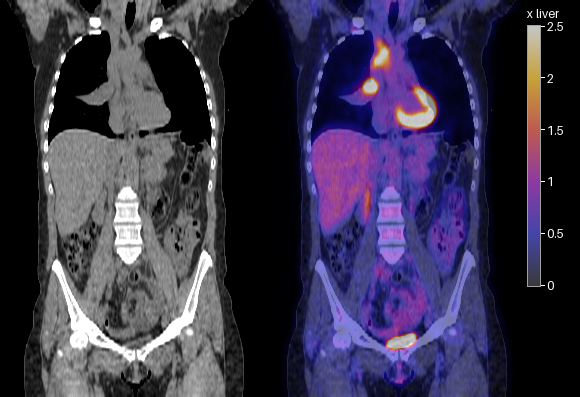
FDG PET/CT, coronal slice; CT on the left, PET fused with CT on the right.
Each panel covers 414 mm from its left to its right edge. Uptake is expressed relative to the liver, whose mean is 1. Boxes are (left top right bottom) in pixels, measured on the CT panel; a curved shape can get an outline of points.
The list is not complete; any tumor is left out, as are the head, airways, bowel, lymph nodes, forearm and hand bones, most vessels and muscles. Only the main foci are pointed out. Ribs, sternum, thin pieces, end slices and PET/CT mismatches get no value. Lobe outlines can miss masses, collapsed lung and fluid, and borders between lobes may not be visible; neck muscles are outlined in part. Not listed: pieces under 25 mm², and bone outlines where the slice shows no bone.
The plane lies in the middle of the trunk.
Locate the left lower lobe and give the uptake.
At (159 97 210 143) and (140 131 145 133); mean uptake 0.2 times the liver's.
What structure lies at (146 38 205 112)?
Left upper lobe, mean uptake 0.2 times the liver's.
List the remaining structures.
Right external iliac or femoral vein: (98 309 104 327)
Stomach: (140 134 172 165); mean uptake 0.8 times the liver's
Left femur: (186 325 191 333)
Left iliopsoas: outline 141,209 145,209 156,240 169,259 175,278 175,287 180,288 181,284 196,269 194,283 186,297 182,312 177,318 172,318 170,315 164,294 157,283 151,263 146,255 142,233 143,219 and (181 338 197 362); mean uptake 0.3 times the liver's
Left clavicle: (151 19 161 30)
Right middle lobe: (80 91 87 93)
Left ventricle: (137 94 166 124); mean uptake 2.1 times the liver's
Left thyroid lobe: (135 0 142 18)
Inferior vena cava: (105 116 123 199); mean uptake 0.7 times the liver's
Vertebrae (parts of four levels): (119 188 135 199) and (114 203 139 221) and (115 225 141 243) and (117 247 139 262); mean uptake 0.8 times the liver's
Right ribs: (89 25 99 33) and (75 38 81 43) and (61 53 64 62) and (56 72 58 80) and (52 88 55 96) and (49 106 52 112) and (45 122 48 130) and (44 141 47 152) and (44 163 47 171) and (49 184 52 193)
Right iliac vein: (111 256 120 268)
Right hip bone: outline 55,259 59,263 67,287 79,306 82,315 89,322 93,322 108,341 113,341 114,344 124,347 125,350 133,350 134,358 131,359 131,362 121,352 117,352 116,349 110,349 109,346 97,346 96,343 91,343 86,333 82,333 81,330 73,330 64,291 58,275 52,268; mean uptake 0.5 times the liver's
Right femur: (70 331 87 349); mean uptake 0.5 times the liver's
Right gluteus medius: (41 275 58 346); mean uptake 0.4 times the liver's
Right upper lobe: (56 34 109 96); mean uptake 0.3 times the liver's
Liver: (49 128 111 237) and (116 141 125 158) and (142 134 156 143); here 1.0 times the whole liver's mean
Right thyroid lobe: (121 0 126 18)
Right iliac artery: (107 269 115 287)
Pulmonary artery: (134 63 150 80); mean uptake 0.8 times the liver's
Left gluteus medius: (205 269 220 330); mean uptake 0.3 times the liver's
Left gluteus minimus: (198 284 209 330); mean uptake 0.3 times the liver's
Left external iliac or femoral vein: (162 313 168 327)
Right clavicle: (91 19 99 27)
Urinary bladder: (126 334 151 349); peak above 2.5 times the liver's mean, the top of the scale
Left atrium: (129 100 142 115)
Left ribs: (159 34 169 40) and (183 41 187 49) and (195 59 199 65) and (200 72 204 77) and (204 84 208 93) and (207 100 210 108) and (211 119 214 127) and (211 138 214 149) and (211 156 214 168) and (209 181 211 190)
Right atrium: (109 94 126 121); mean uptake 0.7 times the liver's
Right iliopsoas: outline 107,213 110,213 112,225 111,262 94,321 88,321 81,312 75,297 72,296 66,275 68,275 71,283 74,284 79,293 83,294 89,280 92,259 and (73 353 85 371); mean uptake 0.3 times the liver's
Left ilium, acetabulum and pubic bone: outline 203,250 210,256 211,265 208,266 200,281 193,318 191,321 182,322 175,337 170,337 164,343 158,343 157,346 150,349 142,362 142,359 138,358 137,350 145,347 146,344 150,344 151,341 156,341 172,322 184,315 184,309 193,287; mean uptake 0.5 times the liver's
Left iliac artery: (154 281 167 312) and (143 253 147 258)
Right gluteus minimus: (57 288 67 333); mean uptake 0.3 times the liver's
Aorta: (122 50 142 96) and (124 150 138 180); mean uptake 0.8 times the liver's
Left iliac vein: (136 259 139 265)
Myocardium: outline 147,94 160,94 164,102 169,106 171,118 169,124 166,124 165,127 158,127 157,130 143,130 142,127 136,124 135,116 143,125 161,125 167,118 167,113 162,103 155,96 147,96; peak above 2.5 times the liver's mean, the top of the scale
Right lower lobe: (48 97 112 143); mean uptake 0.3 times the liver's
Pancreas: (145 156 165 183); mean uptake 0.8 times the liver's
There is a focus of increased uptake in the chest, right of the midline, next to the right upper lobe (peak above 2.5 times the liver's mean, the top of the scale), at (98 78 114 93). There is a focus of increased uptake in the chest, right of the midline, next to the aorta and the right upper lobe (peak above 2.5 times the liver's mean, the top of the scale), at (109 41 126 68).